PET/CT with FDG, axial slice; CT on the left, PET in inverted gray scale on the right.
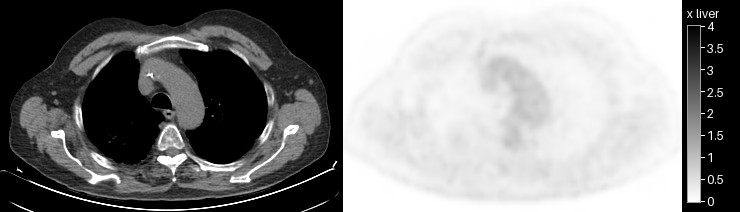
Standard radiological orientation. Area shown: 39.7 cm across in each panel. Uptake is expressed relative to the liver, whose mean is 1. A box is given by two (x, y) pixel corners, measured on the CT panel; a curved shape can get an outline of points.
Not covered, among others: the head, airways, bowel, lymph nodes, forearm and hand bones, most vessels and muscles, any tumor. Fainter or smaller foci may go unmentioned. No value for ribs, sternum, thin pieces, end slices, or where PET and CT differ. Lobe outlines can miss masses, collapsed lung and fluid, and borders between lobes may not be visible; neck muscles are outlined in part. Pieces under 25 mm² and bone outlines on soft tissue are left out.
Thoracic level.
[{"structure": "left lower lobe", "location": "(191, 140)-(252, 163)", "uptake": "mean uptake 0.2 times the liver's"}, {"structure": "left upper lobe", "location": "(181, 50)-(266, 141)", "uptake": "mean uptake 0.2 times the liver's"}, {"structure": "right upper lobe", "location": "(82, 53)-(161, 163)", "uptake": "mean uptake 0.3 times the liver's"}, {"structure": "aorta", "location": "(153, 60)-(204, 129)", "uptake": "mean uptake 0.8 times the liver's"}, {"structure": "left deep back muscles", "location": "(178, 164)-(202, 181)", "uptake": "mean uptake 0.5 times the liver's"}, {"structure": "right deep back muscles", "location": "(142, 165)-(169, 183)", "uptake": "mean uptake 0.5 times the liver's"}, {"structure": "left scapula", "location": "outline (291, 125) (297, 126) (295, 132) (285, 137) (281, 149) (270, 160) (255, 169) (250, 174) (248, 181) (231, 180) (232, 176) (243, 175) (270, 158) (281, 146) (285, 128)"}, {"structure": "right scapula", "location": "outline (59, 130) (64, 133) (66, 149) (83, 167) (96, 174) (115, 174) (119, 181) (108, 177) (91, 182) (89, 172) (67, 154) (62, 139) (51, 134) (52, 131)"}, {"structure": "sternum", "location": "(145, 36)-(200, 51)"}, {"structure": "vertebra", "location": "(158, 125)-(183, 150) and (157, 155)-(186, 172)", "uptake": "mean uptake 0.8 times the liver's"}, {"structure": "right ribs", "location": "(93, 59)-(108, 78) and (76, 107)-(81, 128) and (92, 153)-(112, 168)"}, {"structure": "left ribs", "location": "(231, 49)-(249, 64) and (265, 84)-(273, 105) and (260, 122)-(272, 142) and (197, 160)-(239, 170)"}]